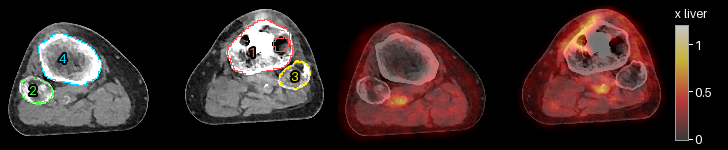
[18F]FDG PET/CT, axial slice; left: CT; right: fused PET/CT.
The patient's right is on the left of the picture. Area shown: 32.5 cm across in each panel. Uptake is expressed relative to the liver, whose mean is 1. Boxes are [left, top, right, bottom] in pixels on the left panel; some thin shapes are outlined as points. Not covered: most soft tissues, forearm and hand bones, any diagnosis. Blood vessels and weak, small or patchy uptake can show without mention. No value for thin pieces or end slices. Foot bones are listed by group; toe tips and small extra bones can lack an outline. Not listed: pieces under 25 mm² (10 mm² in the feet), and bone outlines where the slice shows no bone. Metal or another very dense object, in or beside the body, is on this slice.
At or near the knees.
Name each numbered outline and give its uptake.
1: left tibia, mean uptake 0.2 times the liver's
2: right fibula, mean uptake 0.2 times the liver's
3: left fibula, mean uptake 0.1 times the liver's
4: right tibia, mean uptake 0.1 times the liver's